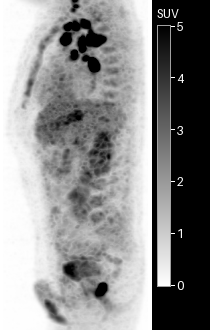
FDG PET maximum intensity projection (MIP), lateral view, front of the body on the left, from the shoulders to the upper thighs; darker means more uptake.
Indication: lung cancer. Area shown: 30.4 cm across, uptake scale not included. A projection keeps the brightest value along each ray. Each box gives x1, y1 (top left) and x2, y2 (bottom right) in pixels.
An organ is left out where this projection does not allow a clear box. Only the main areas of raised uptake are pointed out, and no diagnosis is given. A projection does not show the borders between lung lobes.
| Structure | Location | Uptake |
|---|---|---|
| liver | x1=33 y1=98 x2=127 y2=153 | projected value about SUV 2.8 |
| urinary bladder | x1=61 y1=259 x2=99 y2=282 | peak over SUV 5, where the scale ends |
| kidney region | x1=74 y1=124 x2=116 y2=186 | peak over SUV 5, where the scale ends |
An area of increased uptake lies at the level of the chest, covering x1=57 y1=17 x2=94 y2=48; peak over SUV 5, where the scale ends. There is a focus of increased uptake at the level of the chest (peak over SUV 5, where the scale ends), at x1=86 y1=56 x2=100 y2=75. There is a focus of increased uptake at the level of the chest (peak over SUV 5, where the scale ends), at x1=85 y1=32 x2=107 y2=48. There is a focus of increased uptake at the level of the chest (peak over SUV 5, where the scale ends), at x1=69 y1=49 x2=78 y2=54. There is a focus of increased uptake at the level of the chest (peak over SUV 5, where the scale ends), at x1=80 y1=52 x2=90 y2=62. Focal uptake at the level of the chest, at x1=67 y1=53 x2=79 y2=62: peak over SUV 5, where the scale ends.
Further areas of uptake project over the abdomen or pelvis at x1=93 y1=281 x2=107 y2=297; peak over SUV 5, where the scale ends.